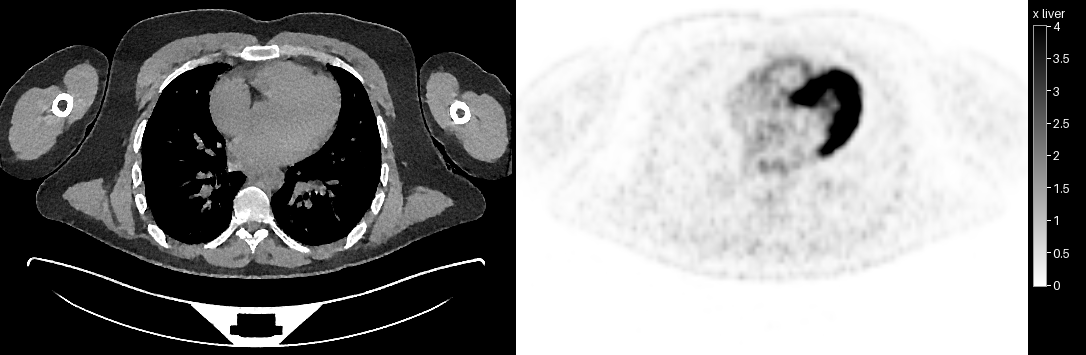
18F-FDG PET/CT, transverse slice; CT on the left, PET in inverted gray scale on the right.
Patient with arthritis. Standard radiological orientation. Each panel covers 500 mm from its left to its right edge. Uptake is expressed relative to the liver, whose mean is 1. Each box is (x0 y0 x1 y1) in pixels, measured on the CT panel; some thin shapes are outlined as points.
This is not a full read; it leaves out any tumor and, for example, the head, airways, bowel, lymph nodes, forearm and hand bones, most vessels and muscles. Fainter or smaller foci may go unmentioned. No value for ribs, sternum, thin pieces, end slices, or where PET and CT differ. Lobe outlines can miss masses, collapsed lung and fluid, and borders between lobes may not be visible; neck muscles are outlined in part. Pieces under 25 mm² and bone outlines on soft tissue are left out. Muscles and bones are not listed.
Chest.
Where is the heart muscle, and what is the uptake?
Outline 311,76 331,79 337,85 340,109 327,138 308,149 306,142 320,129 328,115 328,96 319,87 312,87 293,106 281,106 278,101 294,85; above the display maximum of 4 x liver.
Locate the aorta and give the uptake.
At (261 169 284 191) and (253 103 269 123); about 0.8 x liver.
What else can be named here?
Left atrium: (232 127 305 167); about 1.0 x liver
Right atrium: (211 79 250 137); about 0.9 x liver
Right ventricle: (251 62 311 100); about 1.6 x liver
Middle lobe of the right lung: (141 63 228 173); about 0.2 x liver
Lower lobe of the left lung: (272 160 377 245); about 0.3 x liver
Lower lobe of the right lung: (144 154 244 243); about 0.3 x liver
Left ventricle: (275 88 328 141); about 1.9 x liver
Upper lobe of the left lung: (307 66 381 186); about 0.3 x liver